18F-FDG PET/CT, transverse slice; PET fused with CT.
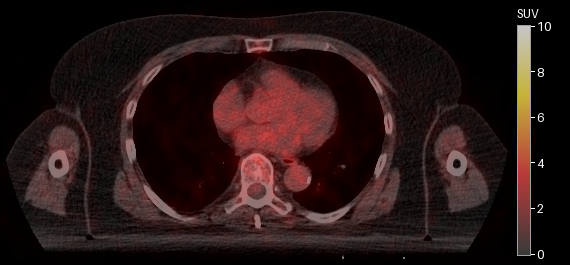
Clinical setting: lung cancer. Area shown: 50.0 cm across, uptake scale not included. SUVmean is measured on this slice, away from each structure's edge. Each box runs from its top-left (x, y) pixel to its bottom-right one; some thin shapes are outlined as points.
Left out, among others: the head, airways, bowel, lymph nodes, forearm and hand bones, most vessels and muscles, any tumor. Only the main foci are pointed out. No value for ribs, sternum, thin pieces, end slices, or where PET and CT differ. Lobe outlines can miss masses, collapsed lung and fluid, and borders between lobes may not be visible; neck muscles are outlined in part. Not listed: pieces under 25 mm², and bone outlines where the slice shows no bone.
Chest.
Anatomy and uptake:
Lower lobe of the left lung: (294, 123) to (384, 211); mean SUV 0.7
Lower lobe of the right lung: (134, 120) to (237, 210); mean SUV 0.6
Middle lobe of the right lung: (134, 54) to (253, 136); mean SUV 0.4
Upper lobe of the left lung: outline (301, 49) (331, 52) (353, 65) (373, 88) (384, 124) (354, 122) (337, 130) (340, 103) (331, 86) (314, 71) (263, 56) (264, 52) (273, 54); mean SUV 0.4
Upper lobe of the right lung: (232, 54) to (254, 59) and (201, 54) to (223, 56)
Heart muscle: outline (311, 85) (330, 91) (336, 103) (336, 113) (327, 134) (308, 144) (303, 137) (320, 122) (323, 114) (320, 100) (309, 96) (294, 107) (284, 107) (277, 97); mean SUV 1.8
Left atrium: (235, 120) to (302, 151); mean SUV 2.6
Right atrium: (211, 80) to (245, 130); mean SUV 2.1
Left ventricle: (269, 97) to (322, 136); mean SUV 2.3
Right ventricle: (258, 68) to (300, 96); mean SUV 2.0
Aorta: (283, 163) to (310, 191) and (246, 94) to (267, 122); mean SUV 2.4
Left paraspinal muscles: (261, 208) to (296, 228); mean SUV 0.9
Right paraspinal muscles: (214, 206) to (251, 227); mean SUV 0.8
Left humerus: (446, 150) to (466, 175); mean SUV 0.5
Right humerus: (49, 150) to (68, 177); mean SUV 0.9
Sternum: (245, 39) to (272, 51)
Vertebrae (parts of two levels): (224, 154) to (287, 213) and (255, 214) to (259, 227); mean SUV 2.4
Right ribs: (143, 66) to (160, 84) and (126, 102) to (136, 118) and (127, 140) to (134, 162) and outline (144, 186) (150, 189) (172, 211) (180, 216) (193, 218) (184, 221) (161, 210) (147, 195)
Left ribs: (324, 43) to (334, 50) and (368, 75) to (382, 93) and (385, 114) to (391, 133) and (374, 154) to (385, 178) and (285, 202) to (292, 210) and (301, 208) to (348, 222)